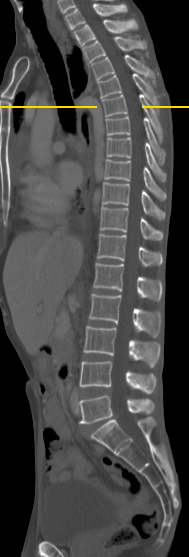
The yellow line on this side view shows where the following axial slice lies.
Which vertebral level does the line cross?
The line runs through the body of T6.
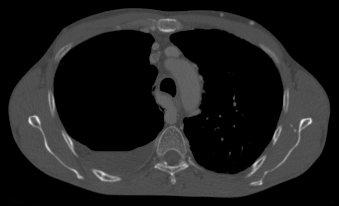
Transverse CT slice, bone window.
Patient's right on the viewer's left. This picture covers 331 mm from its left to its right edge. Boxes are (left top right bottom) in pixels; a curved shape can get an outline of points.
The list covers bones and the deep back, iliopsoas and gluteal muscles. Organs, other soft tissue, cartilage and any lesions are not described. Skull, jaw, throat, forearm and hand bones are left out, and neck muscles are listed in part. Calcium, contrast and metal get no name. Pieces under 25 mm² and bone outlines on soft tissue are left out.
On this slice:
Part of T5: (171 177 175 184)
T6 vertebra: (157 126 185 156) and (154 162 187 175)
Left 3rd rib: (262 46 278 62)
Left 4th rib: (283 89 287 111)
Left 5th rib: (273 126 281 145)
Left 6th rib: (245 157 264 178)
Left 7th rib: (188 154 193 164)
Right 3rd rib: (54 45 70 59)
Right 4th rib: (48 92 55 116)
Right 5th rib: (62 132 78 156)
Right 6th rib: (94 169 121 181)
Sternum: (153 18 179 31)
Left scapula: outline 306,117 311,119 311,123 301,131 297,145 286,159 280,165 269,171 264,176 261,184 252,184 251,183 258,180 265,171 275,167 285,157 297,140 297,134 294,129 299,124 300,120
Right scapula: outline 32,115 39,118 50,149 66,165 75,169 82,178 79,178 48,151 41,132 28,122 28,118
Left deep back muscles: (179 171 204 188)
Right deep back muscles: (137 171 169 188)